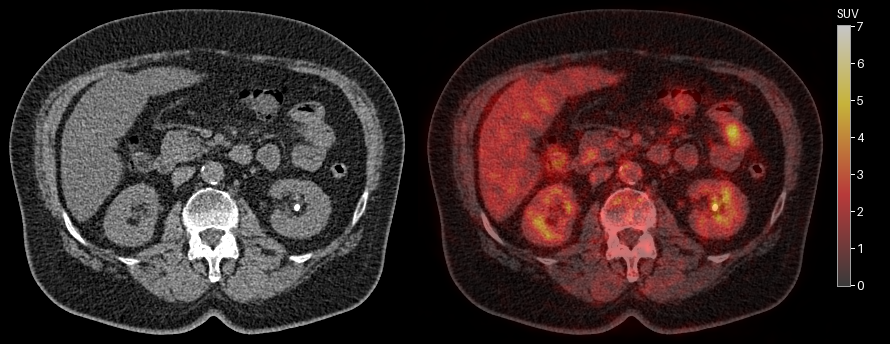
FDG PET/CT, axial slice; CT on the left, PET fused with CT on the right.
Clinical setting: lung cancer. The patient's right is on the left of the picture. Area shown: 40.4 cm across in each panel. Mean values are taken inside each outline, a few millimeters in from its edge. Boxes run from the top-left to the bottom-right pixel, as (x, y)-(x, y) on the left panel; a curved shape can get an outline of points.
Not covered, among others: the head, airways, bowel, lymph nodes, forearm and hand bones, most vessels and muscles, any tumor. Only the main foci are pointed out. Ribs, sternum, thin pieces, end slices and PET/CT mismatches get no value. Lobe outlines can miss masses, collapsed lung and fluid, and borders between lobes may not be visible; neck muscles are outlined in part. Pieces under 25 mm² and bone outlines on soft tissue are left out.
Abdomen.
| Structure | Location | Uptake |
|---|---|---|
| left kidney | (270, 179)-(330, 236) | SUVmean 2.5 |
| right kidney | (104, 184)-(158, 246) | SUVmean 2.7 |
| liver | (60, 67)-(201, 221) | SUVmean 2.1 |
| pancreas | (162, 130)-(207, 161) | SUVmean 1.5 |
| aorta | (201, 160)-(223, 183) | SUVmean 2.1 |
| inferior vena cava | (171, 167)-(193, 184) | SUVmean 1.7 |
| left deep back muscles | (224, 247)-(292, 298) | SUVmean 0.9 |
| right deep back muscles | (139, 253)-(204, 298) | SUVmean 0.9 |
| left psoas | (239, 200)-(260, 233) | SUVmean 1.1 |
| right psoas | (164, 205)-(181, 238) | SUVmean 0.8 |
| vertebrae (parts of two levels) | (184, 188)-(238, 258) and (197, 244)-(229, 281) | SUVmean 2.3 |
| right ribs | (63, 210)-(79, 238) and (120, 256)-(134, 263) | - |
| left ribs | (354, 190)-(366, 221) and (292, 252)-(310, 261) | - |
On PET there is increased uptake at (295, 200)-(299, 207) and (306, 191)-(310, 201), in or next to the left kidney (highest among them: peak SUV 4.7 in this picture). Increased uptake in or close to the right kidney lies at (117, 219)-(123, 227); peak SUV 4.5 in this picture.
There is also increased uptake at (310, 126)-(319, 139) (peak SUV 5.4 in this picture), outside the named organs.